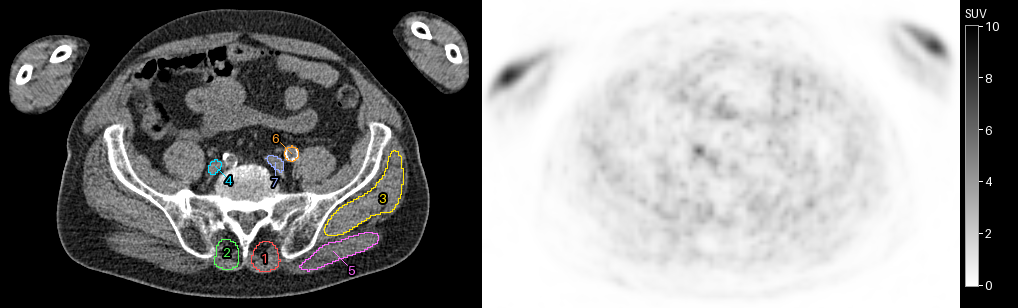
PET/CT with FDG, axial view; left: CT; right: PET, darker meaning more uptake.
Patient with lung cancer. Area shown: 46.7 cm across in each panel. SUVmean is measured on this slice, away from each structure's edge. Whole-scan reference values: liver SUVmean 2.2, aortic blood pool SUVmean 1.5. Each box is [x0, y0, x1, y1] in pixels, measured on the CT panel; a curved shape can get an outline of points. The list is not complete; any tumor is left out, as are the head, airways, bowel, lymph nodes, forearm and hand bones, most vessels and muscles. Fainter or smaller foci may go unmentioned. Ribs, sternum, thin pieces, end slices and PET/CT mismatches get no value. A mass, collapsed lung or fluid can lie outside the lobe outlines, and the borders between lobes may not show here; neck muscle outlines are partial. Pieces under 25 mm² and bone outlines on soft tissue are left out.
Pelvic level.
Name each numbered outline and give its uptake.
1: left deep back muscles, SUVmean 1.0
2: right deep back muscles, SUVmean 0.9
3: left gluteus medius, SUVmean 1.1
4: right iliac vein
5: left gluteus maximus, SUVmean 0.9
6: left iliac artery
7: left iliac vein
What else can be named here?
Right iliac artery: [224, 153, 232, 161]
Right gluteus maximus: [105, 230, 192, 271]; SUVmean 0.9
Right gluteus medius: [84, 170, 169, 235]; SUVmean 0.9
Right gluteus minimus: outline 101,148 103,148 106,155 107,167 133,194 128,194 114,186 105,172 101,160
Left iliopsoas: [294, 131, 369, 190]; SUVmean 1.4
Right iliopsoas: [127, 141, 203, 192]; SUVmean 1.4
Left ilium: outline 371,121 386,125 390,131 375,174 330,210 307,251 292,258 285,257 282,245 290,237 291,228 296,224 293,222 310,207 311,195 326,195 338,190 361,170 370,147; SUVmean 1.5
Right ilium: outline 113,124 123,124 124,150 139,178 164,195 175,195 184,190 184,207 199,232 201,228 203,246 208,252 210,250 209,257 198,257 184,249 161,208 130,189 114,174 104,138 105,130; SUVmean 1.8
Sacrum: outline 187,191 199,196 224,193 231,199 250,201 258,201 274,191 282,195 309,193 310,201 306,211 298,209 287,216 281,232 271,229 270,224 259,227 247,245 244,257 244,247 238,235 227,224 211,232 207,215 188,211 184,200; SUVmean 1.9
Vertebra: [222, 165, 267, 178]
Focal uptake in or next to an elbow, forearm or hand, at [14, 63, 46, 87]: peak SUV 8.4 in this picture. A focus of increased uptake lies in or next to an elbow, forearm or hand, at [433, 31, 462, 54]; peak SUV 7.4 in this picture.
There is also increased uptake at [213, 147, 220, 154] (peak SUV 6.1 in this picture), outside the named organs.